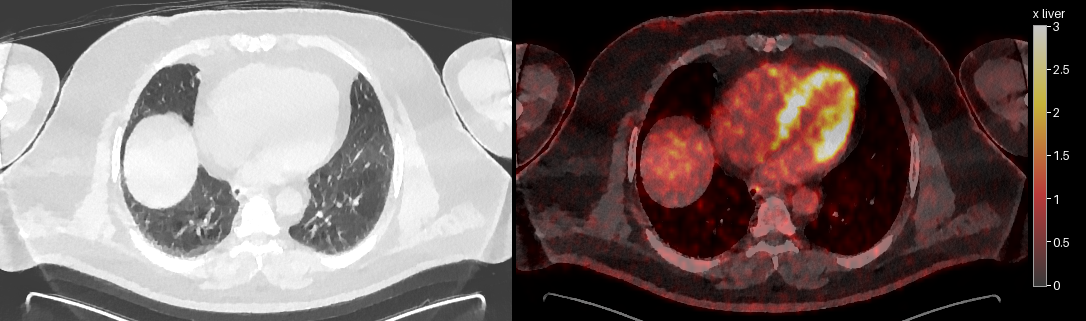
[18F]FDG PET/CT, axial slice (lung window); left: CT; right: fused PET/CT.
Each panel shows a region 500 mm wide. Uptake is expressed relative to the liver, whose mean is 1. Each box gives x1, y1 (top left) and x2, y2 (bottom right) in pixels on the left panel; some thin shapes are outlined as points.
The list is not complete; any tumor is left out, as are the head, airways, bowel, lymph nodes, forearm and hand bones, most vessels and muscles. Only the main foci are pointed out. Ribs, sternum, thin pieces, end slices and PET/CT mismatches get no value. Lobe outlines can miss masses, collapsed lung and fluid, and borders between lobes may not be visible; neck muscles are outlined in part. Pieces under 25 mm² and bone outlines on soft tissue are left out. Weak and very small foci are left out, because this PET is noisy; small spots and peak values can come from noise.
Lower chest and upper abdomen.
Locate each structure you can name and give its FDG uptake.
Liver: x1=124 y1=117 x2=197 y2=207. Left lower lobe at x1=288 y1=117 x2=393 y2=255. Right lower lobe at x1=121 y1=168 x2=238 y2=258 and x1=120 y1=141 x2=123 y2=159. Right middle lobe: x1=123 y1=64 x2=198 y2=140. Left upper lobe x1=348 y1=73 x2=384 y2=133: mean uptake 0.1 times the liver's. The myocardium is at outline 306,74 323,74 333,80 339,91 339,117 333,144 322,161 307,170 295,171 292,166 313,154 323,141 331,119 334,99 331,88 320,81 308,82 298,88 268,129 267,145 261,144 258,128 261,118 280,92, mean uptake 2.6 times the liver's. The left atrium is at x1=241 y1=149 x2=288 y2=181, mean uptake 1.0 times the liver's. Right atrium x1=197 y1=108 x2=256 y2=167: mean uptake 0.8 times the liver's. Left ventricle, x1=266 y1=82 x2=333 y2=167, mean uptake 1.6 times the liver's. The right ventricle is at x1=214 y1=65 x2=307 y2=133, mean uptake 1.0 times the liver's. The aorta is at x1=276 y1=188 x2=303 y2=213, mean uptake 0.8 times the liver's. Left deep back muscles, x1=264 y1=254 x2=311 y2=279, mean uptake 0.2 times the liver's. The right deep back muscles are at x1=209 y1=254 x2=254 y2=278, mean uptake 0.3 times the liver's. The right humerus is at x1=0 y1=99 x2=5 y2=116. Sternum: x1=243 y1=38 x2=266 y2=50. Vertebrae (parts of two levels), x1=239 y1=199 x2=277 y2=235 and x1=233 y1=243 x2=280 y2=255 and x1=258 y1=259 x2=261 y2=269, mean uptake 0.6 times the liver's. The right ribs are at x1=112 y1=126 x2=122 y2=181 and outline 131,229 141,242 169,259 207,260 186,271 164,268 140,250 132,239 and x1=236 y1=229 x2=240 y2=238. The left ribs are at x1=345 y1=52 x2=370 y2=77 and x1=394 y1=132 x2=402 y2=196 and outline 374,235 376,241 370,250 344,267 334,268 317,259 336,259 364,245.